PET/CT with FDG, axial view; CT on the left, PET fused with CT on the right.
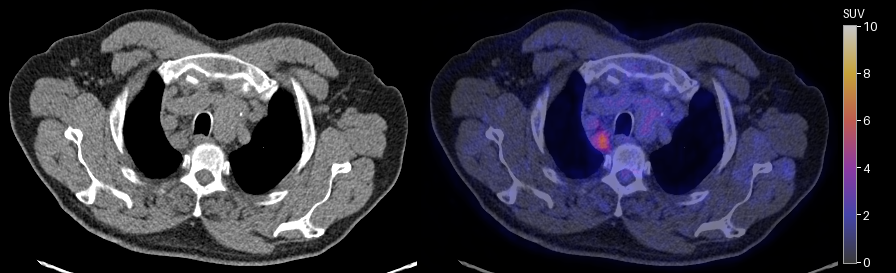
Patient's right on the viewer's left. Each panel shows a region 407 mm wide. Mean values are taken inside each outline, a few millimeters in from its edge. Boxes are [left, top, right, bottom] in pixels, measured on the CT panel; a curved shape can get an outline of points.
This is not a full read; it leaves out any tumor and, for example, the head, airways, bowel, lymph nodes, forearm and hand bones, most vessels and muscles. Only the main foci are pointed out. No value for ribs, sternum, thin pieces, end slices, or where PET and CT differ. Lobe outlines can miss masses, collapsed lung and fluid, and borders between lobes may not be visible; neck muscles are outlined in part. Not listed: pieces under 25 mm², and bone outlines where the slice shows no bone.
Lower neck and top of the chest.
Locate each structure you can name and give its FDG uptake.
Upper lobe of the left lung, [230, 92, 300, 192], mean SUV 0.5. The upper lobe of the right lung is at [124, 75, 180, 177], mean SUV 0.7. Left lobe of the thyroid: [214, 112, 220, 122]. The left paraspinal muscles are at [204, 193, 237, 222], mean SUV 1.0. The right paraspinal muscles are at [158, 186, 192, 215], mean SUV 1.1. The left clavicle is at [241, 82, 250, 91]. The right clavicle is at [186, 75, 197, 83]. Left scapula, outline 345,162 349,163 350,169 333,178 329,195 315,207 309,218 314,227 323,230 322,233 308,237 298,229 288,229 275,234 280,224 301,218 324,198 332,166, mean SUV 0.9. The right scapula is at outline 69,127 82,134 81,156 89,171 98,181 111,183 108,185 110,189 114,186 125,193 130,199 129,206 104,187 97,191 91,203 77,196 90,186 91,178 79,160 77,145 65,136, mean SUV 1.0. Sternum at [189, 53, 248, 79]. The vertebrae (parts of two levels) are at [181, 150, 226, 197] and [193, 203, 200, 215], mean SUV 1.6. The right ribs are at [160, 61, 176, 84] and [110, 97, 124, 150] and [183, 156, 189, 167] and [122, 169, 140, 181]. Left ribs at [260, 71, 275, 99] and [296, 87, 313, 169] and [224, 163, 228, 174] and [261, 191, 284, 203].
Focal uptake in the lower neck or upper chest, right of the midline, next to the upper lobe of the right lung, at [173, 131, 188, 150]: SUV up to 6.1 here.